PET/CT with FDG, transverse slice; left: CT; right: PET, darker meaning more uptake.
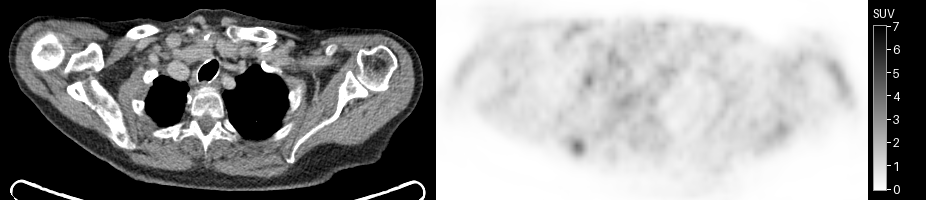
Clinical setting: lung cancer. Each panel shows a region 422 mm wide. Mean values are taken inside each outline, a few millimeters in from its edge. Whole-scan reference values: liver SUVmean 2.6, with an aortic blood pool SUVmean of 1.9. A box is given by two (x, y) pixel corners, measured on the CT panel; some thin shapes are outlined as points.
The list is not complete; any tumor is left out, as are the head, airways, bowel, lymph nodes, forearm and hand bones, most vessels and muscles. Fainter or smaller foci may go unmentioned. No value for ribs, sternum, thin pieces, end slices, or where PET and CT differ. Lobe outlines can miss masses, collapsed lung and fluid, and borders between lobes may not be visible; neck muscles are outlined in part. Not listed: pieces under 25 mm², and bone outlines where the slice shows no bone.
The slice passes through the thoracic inlet.
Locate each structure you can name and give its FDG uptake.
| Structure | Location | Uptake |
|---|---|---|
| left upper lobe | (224, 66)-(287, 139) | SUVmean 0.6, well below the liver |
| right upper lobe | (145, 75)-(187, 125) | SUVmean 1.3, below the liver |
| left thyroid lobe | (216, 40)-(235, 57) | - |
| left deep back muscles | (210, 140)-(238, 162) | SUVmean 1.1 |
| right deep back muscles | (172, 136)-(201, 161) | SUVmean 0.9 |
| left clavicle | (228, 27)-(277, 44) | SUVmean 1.3 |
| right clavicle | (126, 25)-(158, 39) | - |
| left humerus | (356, 46)-(396, 90) | SUVmean 1.0 |
| right humerus | (31, 32)-(65, 71) | SUVmean 0.9 |
| left scapula | outline (349, 71) (367, 89) (366, 95) (349, 100) (334, 121) (307, 137) (296, 148) (295, 160) (290, 164) (288, 160) (297, 142) (336, 111) (338, 88) and (328, 47)-(333, 54) | SUVmean 1.1 |
| right scapula | outline (92, 42) (100, 50) (102, 65) (99, 69) (103, 85) (126, 110) (121, 118) (126, 129) (126, 146) (108, 133) (94, 109) (67, 91) (68, 86) (89, 77) (86, 71) (65, 73) (64, 70) (70, 57) (83, 52) | SUVmean 1.1 |
| vertebrae (parts of two levels) | (192, 92)-(223, 116) and outline (192, 122) (197, 123) (204, 137) (218, 122) (222, 129) (234, 136) (234, 141) (213, 138) (205, 147) (195, 133) (176, 141) (173, 138) (176, 132) (179, 129) (189, 129) | SUVmean 1.6 |
| right ribs | (144, 71)-(157, 82) and (187, 95)-(190, 103) and (133, 100)-(143, 113) and (155, 124)-(181, 136) | - |
| left ribs | (261, 62)-(280, 74) and (288, 92)-(298, 110) and (225, 120)-(238, 134) and (268, 125)-(291, 139) | - |